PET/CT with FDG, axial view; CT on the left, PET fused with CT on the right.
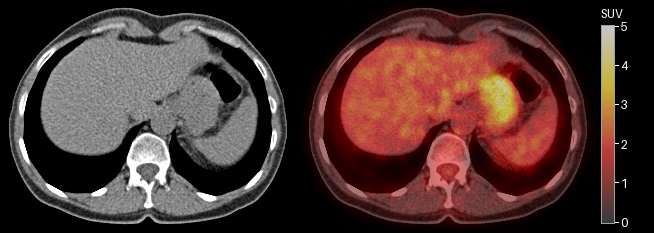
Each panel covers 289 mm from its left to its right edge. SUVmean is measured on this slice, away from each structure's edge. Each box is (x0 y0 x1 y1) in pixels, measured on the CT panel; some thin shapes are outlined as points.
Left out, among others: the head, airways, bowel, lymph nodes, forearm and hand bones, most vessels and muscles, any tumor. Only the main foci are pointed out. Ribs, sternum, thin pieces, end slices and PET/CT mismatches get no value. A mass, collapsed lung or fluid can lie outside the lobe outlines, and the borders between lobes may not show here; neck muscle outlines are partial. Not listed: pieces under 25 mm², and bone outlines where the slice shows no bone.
Level of the lung bases and upper abdomen.
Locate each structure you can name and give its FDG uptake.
[{"structure": "liver", "location": "(40 36 207 152)", "uptake": "mean SUV 2.0"}, {"structure": "lower lobe of the left lung", "location": "outline 224,47 240,50 257,67 269,104 270,137 260,168 246,183 220,194 210,194 177,172 171,159 170,143 173,135 175,142 196,166 213,172 240,163 253,146 259,126 258,96 247,76 225,57", "uptake": "mean SUV 0.6"}, {"structure": "lower lobe of the right lung", "location": "outline 77,40 81,42 62,55 47,75 38,106 39,125 44,133 37,133 33,141 39,146 50,141 57,149 74,155 100,156 115,152 130,130 140,126 130,141 120,169 112,179 93,191 67,191 47,182 28,155 24,139 25,107 40,69 54,53", "uptake": "mean SUV 0.5"}, {"structure": "upper lobe of the left lung", "location": "(213 40 227 46)"}, {"structure": "spleen", "location": "(193 96 255 163)", "uptake": "mean SUV 1.8"}, {"structure": "stomach with its contents", "location": "(170 76 221 135)", "uptake": "mean SUV 3.1"}, {"structure": "aorta", "location": "(151 113 175 134)", "uptake": "mean SUV 1.6"}, {"structure": "left paraspinal muscles", "location": "(154 184 203 212)", "uptake": "mean SUV 0.8"}, {"structure": "right paraspinal muscles", "location": "(93 183 143 209)", "uptake": "mean SUV 0.8"}, {"structure": "vertebrae (parts of two levels)", "location": "(127 133 169 188) and (133 180 153 206)", "uptake": "mean SUV 1.6"}, {"structure": "right ribs", "location": "(37 52 52 68) and (19 95 26 114) and (19 140 29 163) and (47 184 66 197) and (93 187 106 196)"}, {"structure": "left ribs", "location": "(254 61 266 79) and (268 96 275 112) and (270 132 275 149) and (245 172 261 188) and (197 193 213 200)"}]